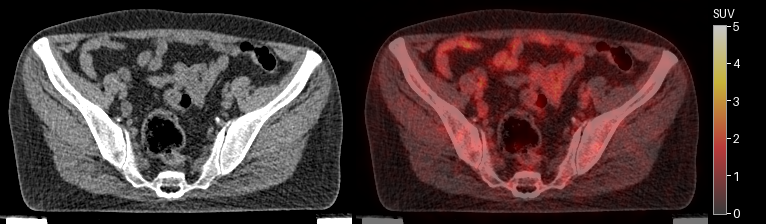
FDG PET/CT, axial view; CT on the left, PET fused with CT on the right.
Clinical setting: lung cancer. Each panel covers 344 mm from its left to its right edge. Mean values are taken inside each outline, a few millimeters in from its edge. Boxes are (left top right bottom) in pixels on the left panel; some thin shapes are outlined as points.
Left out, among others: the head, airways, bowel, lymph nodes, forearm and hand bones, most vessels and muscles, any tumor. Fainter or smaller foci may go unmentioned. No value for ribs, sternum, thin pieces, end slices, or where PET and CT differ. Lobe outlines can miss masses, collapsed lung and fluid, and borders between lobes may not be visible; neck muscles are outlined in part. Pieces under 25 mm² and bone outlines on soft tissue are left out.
Pelvic level.
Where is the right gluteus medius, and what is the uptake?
Outline 27,77 32,78 53,103 87,130 95,143 93,151 82,152 74,148 38,116 25,91; SUVmean 0.7.
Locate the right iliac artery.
At (121 83 126 89).
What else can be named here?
Left gluteus minimus: outline 312,81 311,91 303,100 272,120 273,113 289,103
Right gluteus maximus: outline 44,130 53,133 74,155 120,177 129,184 129,196 96,191 68,179 45,142; SUVmean 0.4
Left iliopsoas: outline 296,60 301,61 298,76 266,105 245,111 231,94 230,84 236,78 247,78 250,86 257,89 280,80; SUVmean 0.7
Left ilium: outline 307,50 317,53 320,62 309,73 300,91 264,120 240,162 222,174 221,150 228,127 247,113 266,106 291,86 301,72; SUVmean 1.1
Left iliac vein: (222 97 232 108)
Right iliac vein: (119 90 126 99)
Left gluteus maximus: outline 296,143 303,144 303,151 291,173 283,179 238,193 215,193 219,184 232,180 258,161 277,157; SUVmean 0.5
Sacrum: outline 224,127 218,152 220,174 213,177 206,188 191,188 181,196 164,197 149,186 133,185 125,177 125,133 135,169 145,181 150,183 162,172 178,172 183,174 187,184 194,184 202,176 204,164; SUVmean 1.0
Left gluteus medius: outline 319,81 326,83 327,94 314,122 271,151 253,156 253,147 262,133 303,103; SUVmean 0.6
Right ilium: outline 41,38 47,38 53,59 67,82 120,127 124,140 121,166 104,157 81,110 51,82 44,61 33,48; SUVmean 1.1
Left iliac artery: (224 89 230 96)
Right gluteus minimus: outline 34,60 41,64 47,79 77,109 80,117 74,116 45,91 34,71; SUVmean 0.6
Right iliopsoas: (61 63 120 106); SUVmean 0.8